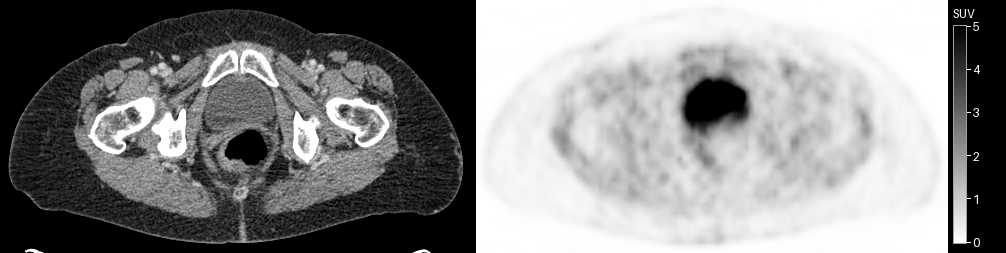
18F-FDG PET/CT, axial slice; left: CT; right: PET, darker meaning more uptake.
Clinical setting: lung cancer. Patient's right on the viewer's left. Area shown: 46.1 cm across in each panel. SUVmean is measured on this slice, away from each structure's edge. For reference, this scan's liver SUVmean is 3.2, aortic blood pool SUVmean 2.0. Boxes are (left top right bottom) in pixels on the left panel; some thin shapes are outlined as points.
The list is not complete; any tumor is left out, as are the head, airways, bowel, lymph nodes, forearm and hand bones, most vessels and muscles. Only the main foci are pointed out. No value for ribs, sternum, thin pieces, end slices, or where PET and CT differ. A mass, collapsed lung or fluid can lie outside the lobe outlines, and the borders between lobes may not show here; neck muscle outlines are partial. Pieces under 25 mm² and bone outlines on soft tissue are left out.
Pelvic level.
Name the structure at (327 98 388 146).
Left femur, SUVmean 0.8.
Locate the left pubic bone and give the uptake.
At (241 48 278 87); SUVmean 1.8.
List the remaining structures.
Right pubic bone: (202 50 236 85); SUVmean 1.9
Right femur: (90 97 153 153); SUVmean 0.7
Right iliopsoas: (119 70 150 93); SUVmean 1.4
Left iliopsoas: (324 70 352 92); SUVmean 1.2
Right gluteus maximus: (93 153 212 216); SUVmean 1.1
Coccyx or lowest sacrum: (237 191 246 198)
Left ischium: (293 111 318 162); SUVmean 1.1
Left gluteus maximus: (264 145 392 213); SUVmean 1.0
Urinary bladder: (206 75 272 128); peak above SUV 5, the top of the scale
Right femoral artery: (151 66 156 73)
Right ischium: (156 110 186 156); SUVmean 1.2